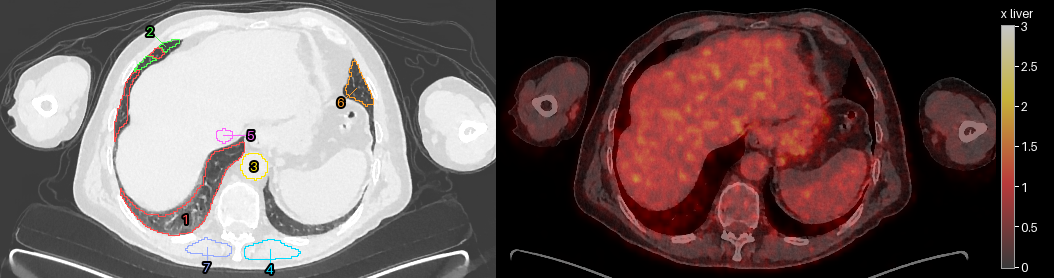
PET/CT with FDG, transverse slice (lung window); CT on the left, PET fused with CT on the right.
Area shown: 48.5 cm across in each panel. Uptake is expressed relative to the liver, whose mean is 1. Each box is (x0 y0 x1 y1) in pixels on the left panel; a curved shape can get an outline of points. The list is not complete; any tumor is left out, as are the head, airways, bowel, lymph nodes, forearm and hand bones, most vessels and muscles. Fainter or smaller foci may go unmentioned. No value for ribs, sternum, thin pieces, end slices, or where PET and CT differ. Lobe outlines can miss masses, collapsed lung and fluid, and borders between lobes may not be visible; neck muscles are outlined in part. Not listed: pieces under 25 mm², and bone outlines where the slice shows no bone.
Lower chest and upper abdomen.
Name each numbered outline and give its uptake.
1: right lower lobe, mean uptake 0.4 times the liver's
2: right middle lobe
3: aorta, mean uptake 0.8 times the liver's
4: left deep back muscles, mean uptake 0.3 times the liver's
5: inferior vena cava
6: left upper lobe
7: right deep back muscles, mean uptake 0.3 times the liver's
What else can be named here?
Liver: (116 30 302 212); here 1.0 times the whole liver's mean
Left lower lobe: outline 263,187 267,187 273,203 286,217 306,227 331,224 356,209 344,223 328,232 292,236 280,232 269,221 and (366 105 374 133)
Spleen: (279 148 367 221); mean uptake 0.7 times the liver's
Stomach: (271 76 324 155); mean uptake 1.1 times the liver's
Left humerus: (458 121 488 143); mean uptake 0.3 times the liver's
Right humerus: (31 93 56 117); mean uptake 0.3 times the liver's
Sternum: (252 21 265 26)
Vertebra: (216 182 259 227) and outline 229,233 234,237 247,234 253,239 252,243 242,245 239,251 241,258 238,261 233,259 233,244 219,238 223,234 227,236; mean uptake 0.6 times the liver's
Right ribs: (122 62 135 82) and (108 109 115 130) and (107 148 112 173) and (118 196 144 232) and (170 234 194 242)
Left ribs: (367 77 377 98) and (375 122 381 142) and (373 160 380 182) and (338 206 361 235) and (284 237 311 245)